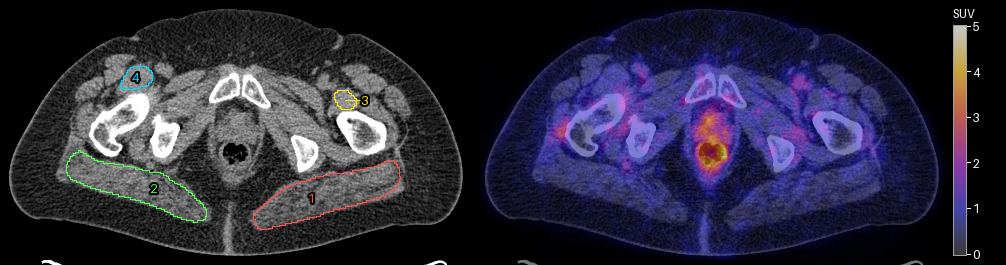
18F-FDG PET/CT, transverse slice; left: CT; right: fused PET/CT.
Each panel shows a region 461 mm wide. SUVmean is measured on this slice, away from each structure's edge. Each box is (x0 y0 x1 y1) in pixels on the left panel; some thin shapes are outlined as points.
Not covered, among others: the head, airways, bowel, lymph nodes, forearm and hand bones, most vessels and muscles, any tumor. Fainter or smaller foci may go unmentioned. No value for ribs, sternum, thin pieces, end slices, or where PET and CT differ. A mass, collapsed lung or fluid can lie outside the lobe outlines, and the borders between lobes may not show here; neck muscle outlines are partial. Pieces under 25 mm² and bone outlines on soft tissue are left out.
Pelvis.
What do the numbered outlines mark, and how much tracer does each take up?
1: left gluteus maximus, mean SUV 0.6
2: right gluteus maximus, mean SUV 0.6
3: left iliopsoas muscle, mean SUV 0.8
4: right iliopsoas muscle, mean SUV 1.0
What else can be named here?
Right femoral artery: (155 63 163 72)
Left ischium: (290 135 317 171); mean SUV 1.0
Left pubis: (243 73 269 111); mean SUV 1.3
Right ischium: (150 121 179 157); mean SUV 1.1
Right pubis: (209 72 239 103); mean SUV 1.4
Left femur: (337 111 386 154); mean SUV 0.8
Right femur: (89 93 150 155); mean SUV 0.8
There is also increased uptake at (244 147 249 157) (SUV up to 4.7 here), outside the named organs.